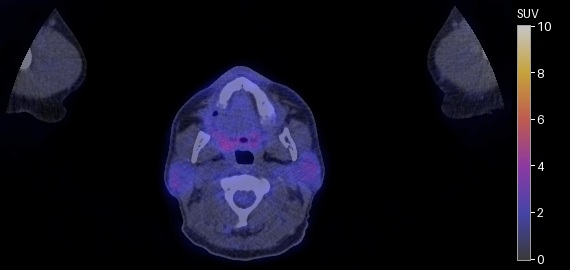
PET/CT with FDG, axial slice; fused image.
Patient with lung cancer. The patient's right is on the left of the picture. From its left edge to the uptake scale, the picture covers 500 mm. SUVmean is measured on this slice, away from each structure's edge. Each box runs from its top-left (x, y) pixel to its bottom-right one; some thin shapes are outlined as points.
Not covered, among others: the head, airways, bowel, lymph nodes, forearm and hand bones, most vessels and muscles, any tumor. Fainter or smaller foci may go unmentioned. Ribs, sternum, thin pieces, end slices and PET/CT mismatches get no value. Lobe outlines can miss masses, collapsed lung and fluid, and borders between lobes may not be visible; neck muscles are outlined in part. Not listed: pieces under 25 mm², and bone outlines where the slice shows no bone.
Level of the upper cervical spine.
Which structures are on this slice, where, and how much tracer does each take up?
Right humerus: (23, 60) to (29, 68). Cervical vertebra: outline (243, 174) (261, 185) (265, 182) (267, 190) (247, 214) (245, 224) (238, 226) (240, 216) (226, 198) (221, 181).
There is a focus of increased uptake at the level of the upper neck, right of the midline, in front of the spine (peak SUV 3.7 in this picture), at (222, 142) to (232, 148).